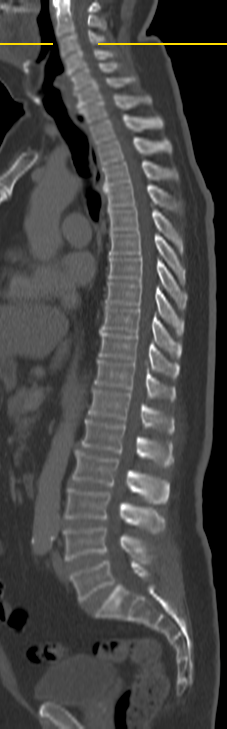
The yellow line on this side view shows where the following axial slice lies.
The line runs through the body of C3.
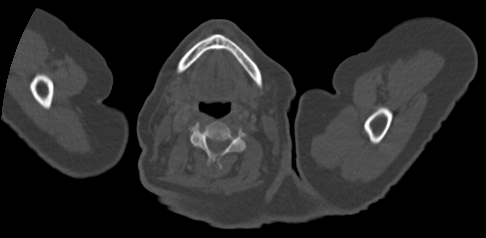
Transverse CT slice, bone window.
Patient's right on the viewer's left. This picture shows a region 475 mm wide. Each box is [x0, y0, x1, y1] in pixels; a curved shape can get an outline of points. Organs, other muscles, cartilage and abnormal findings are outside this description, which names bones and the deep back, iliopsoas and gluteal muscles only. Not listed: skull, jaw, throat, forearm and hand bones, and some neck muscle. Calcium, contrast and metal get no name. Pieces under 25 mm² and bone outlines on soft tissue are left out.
Structures:
C3 vertebra: [189, 120, 245, 164]
Left humerus: [364, 107, 392, 144]
Right humerus: [30, 73, 53, 109]